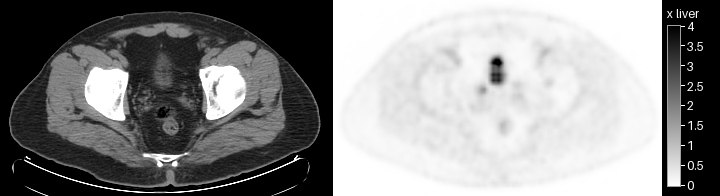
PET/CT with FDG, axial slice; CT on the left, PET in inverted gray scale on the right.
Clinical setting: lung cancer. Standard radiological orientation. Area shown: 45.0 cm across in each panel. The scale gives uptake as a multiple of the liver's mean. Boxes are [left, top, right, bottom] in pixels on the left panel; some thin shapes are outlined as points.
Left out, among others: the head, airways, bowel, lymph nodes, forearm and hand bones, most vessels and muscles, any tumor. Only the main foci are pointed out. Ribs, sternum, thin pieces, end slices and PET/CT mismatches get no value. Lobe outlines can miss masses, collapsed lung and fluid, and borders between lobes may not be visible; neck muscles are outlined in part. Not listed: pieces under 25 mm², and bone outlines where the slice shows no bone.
Pelvis.
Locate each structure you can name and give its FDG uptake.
| Structure | Location | Uptake |
|---|---|---|
| urinary bladder | [158, 57, 165, 68] and [157, 75, 166, 83] | - |
| left external iliac or femoral artery | [209, 48, 218, 56] | - |
| right external iliac or femoral artery | [110, 50, 119, 56] | - |
| left external iliac or femoral vein | [201, 54, 210, 65] | - |
| right external iliac or femoral vein | [119, 55, 127, 67] | - |
| left gluteus maximus | [193, 111, 283, 163] | mean uptake 0.3 times the liver's |
| right gluteus maximus | [49, 113, 141, 165] | mean uptake 0.3 times the liver's |
| left gluteus medius | [253, 64, 277, 115] | mean uptake 0.3 times the liver's |
| right gluteus medius | [47, 65, 75, 118] | mean uptake 0.4 times the liver's |
| left gluteus minimus | [243, 62, 259, 108] | mean uptake 0.4 times the liver's |
| right gluteus minimus | outline 73,71 78,77 84,100 95,112 86,111 76,103 71,88 | mean uptake 0.5 times the liver's |
| left iliopsoas | [212, 45, 247, 65] | mean uptake 0.4 times the liver's |
| right iliopsoas | [81, 47, 117, 68] | mean uptake 0.4 times the liver's |
| left ilium and acetabulum | [200, 66, 243, 119] | mean uptake 0.3 times the liver's |
| right ilium and acetabulum | [86, 68, 127, 120] | mean uptake 0.3 times the liver's |
| sacrum | [143, 154, 182, 165] | - |
| left femur | [216, 74, 245, 100] | mean uptake 0.1 times the liver's |
| right femur | [92, 83, 107, 100] | - |
On PET there is increased uptake at [158, 57, 169, 83], in or next to the urinary bladder (peak above 4 times the liver's mean, the top of the scale).